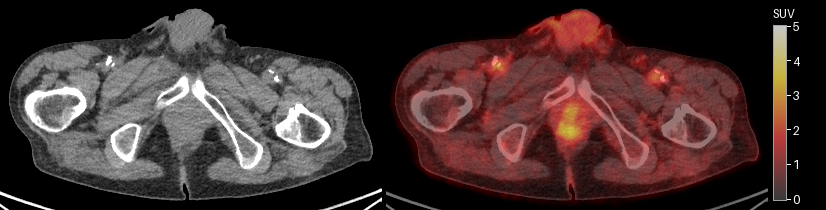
FDG PET/CT, transverse slice; left: CT; right: fused PET/CT.
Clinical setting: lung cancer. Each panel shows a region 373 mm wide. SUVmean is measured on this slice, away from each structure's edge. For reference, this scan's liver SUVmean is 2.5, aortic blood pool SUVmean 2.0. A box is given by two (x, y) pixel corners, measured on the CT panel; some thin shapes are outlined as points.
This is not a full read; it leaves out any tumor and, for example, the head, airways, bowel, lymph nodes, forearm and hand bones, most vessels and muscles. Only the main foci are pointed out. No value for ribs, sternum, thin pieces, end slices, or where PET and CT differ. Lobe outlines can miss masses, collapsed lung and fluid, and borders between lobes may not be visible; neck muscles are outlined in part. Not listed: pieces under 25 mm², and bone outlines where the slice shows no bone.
The slice passes through the pelvis.
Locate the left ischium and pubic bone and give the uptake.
Outline (195, 78) (199, 78) (205, 89) (220, 102) (233, 123) (262, 147) (259, 160) (251, 168) (241, 166) (230, 134) (192, 92); SUVmean 1.0.
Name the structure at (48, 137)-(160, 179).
Right gluteus maximus, SUVmean 0.9.
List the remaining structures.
Left iliopsoas: (282, 92)-(297, 107)
Right femur: (25, 87)-(86, 132); SUVmean 0.7
Right ischium: (110, 124)-(139, 161); SUVmean 1.1
Right iliopsoas: (71, 70)-(97, 91); SUVmean 0.9
Right pubic bone: (157, 76)-(187, 107); SUVmean 1.2
Left gluteus maximus: (210, 154)-(323, 183); SUVmean 1.0
Left femur: (277, 104)-(330, 148); SUVmean 0.7